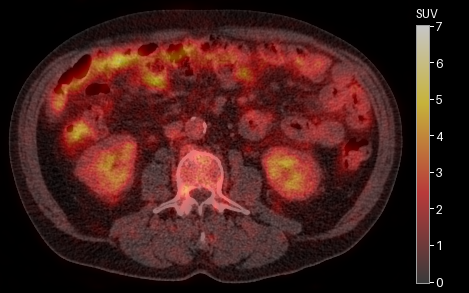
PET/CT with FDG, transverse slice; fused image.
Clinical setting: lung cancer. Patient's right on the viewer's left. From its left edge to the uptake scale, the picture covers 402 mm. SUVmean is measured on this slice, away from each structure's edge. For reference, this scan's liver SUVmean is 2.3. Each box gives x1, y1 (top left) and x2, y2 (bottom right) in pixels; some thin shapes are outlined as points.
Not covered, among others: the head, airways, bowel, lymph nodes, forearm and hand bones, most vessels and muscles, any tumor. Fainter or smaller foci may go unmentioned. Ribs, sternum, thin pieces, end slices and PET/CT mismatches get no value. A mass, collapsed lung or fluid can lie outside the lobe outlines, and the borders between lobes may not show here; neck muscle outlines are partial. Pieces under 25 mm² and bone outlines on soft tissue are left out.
Abdomen.
Structures:
- Left kidney: x1=262 y1=146 x2=321 y2=199; SUVmean 3.1, above the liver
- Right kidney: x1=76 y1=135 x2=135 y2=193; SUVmean 2.8, above the liver
- Liver: x1=47 y1=95 x2=61 y2=122
- Aorta: x1=185 y1=117 x2=206 y2=137; SUVmean 1.9, below the liver
- Inferior vena cava: x1=164 y1=122 x2=181 y2=137
- Left deep back muscles: x1=208 y1=215 x2=283 y2=264; SUVmean 0.7
- Right deep back muscles: x1=124 y1=215 x2=197 y2=264; SUVmean 0.7
- Left psoas: x1=228 y1=151 x2=260 y2=202; SUVmean 0.9
- Right psoas: x1=141 y1=152 x2=169 y2=197; SUVmean 0.6
- Vertebrae (parts of two levels): outline 193,149 209,152 220,160 223,171 221,194 249,213 226,207 219,211 210,202 204,202 199,213 199,205 211,196 206,187 187,191 197,204 188,202 181,214 172,205 153,211 178,193 176,172 179,162 and x1=185 y1=206 x2=190 y2=211; SUVmean 2.5
On PET there is increased uptake at x1=277 y1=160 x2=292 y2=167 and x1=288 y1=175 x2=297 y2=186, in or next to the left kidney (highest among them: peak SUV 4.5 in this picture). On PET there is increased uptake at x1=103 y1=157 x2=112 y2=168, in or next to the right kidney (peak SUV 4.3 in this picture).
Further areas of uptake in the abdomen or pelvis: x1=98 y1=55 x2=136 y2=67, x1=72 y1=125 x2=86 y2=138 and x1=146 y1=75 x2=161 y2=84; brightest of these: peak SUV 5.5 in this picture.